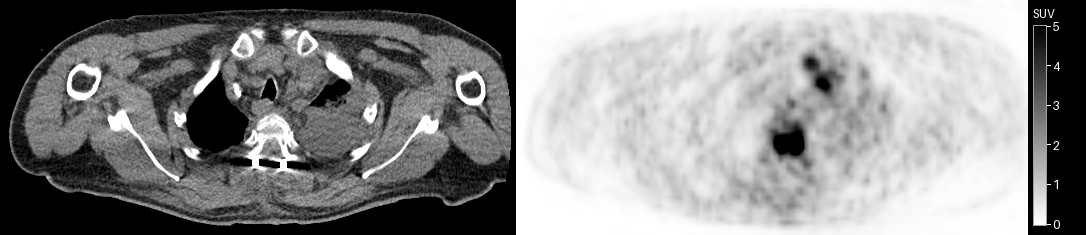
[18F]FDG PET/CT, axial view; CT on the left, PET in inverted gray scale on the right.
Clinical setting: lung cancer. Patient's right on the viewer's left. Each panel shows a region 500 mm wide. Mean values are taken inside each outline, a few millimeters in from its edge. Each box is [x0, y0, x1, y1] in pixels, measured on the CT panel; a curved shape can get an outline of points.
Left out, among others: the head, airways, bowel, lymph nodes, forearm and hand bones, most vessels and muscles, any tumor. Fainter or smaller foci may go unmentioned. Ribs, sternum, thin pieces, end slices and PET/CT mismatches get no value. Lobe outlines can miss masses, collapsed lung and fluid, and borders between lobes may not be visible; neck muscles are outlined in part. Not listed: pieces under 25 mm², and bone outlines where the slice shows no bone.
The slice passes through the thoracic inlet.
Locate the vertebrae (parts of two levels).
At [258, 114, 289, 133] and [258, 134, 286, 150].
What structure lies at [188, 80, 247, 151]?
Upper lobe of the right lung, mean SUV 0.6.
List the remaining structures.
Right lobe of the thyroid: [255, 55, 271, 69]
Left paraspinal muscles: [275, 175, 313, 200]; mean SUV 1.6
Left ribs: [328, 53, 351, 80] and [363, 104, 376, 123] and [351, 144, 370, 160]
Right paraspinal muscles: [226, 167, 268, 203]; mean SUV 1.6
Right ribs: [194, 61, 217, 95] and [175, 113, 185, 126] and [184, 149, 199, 159]
Left clavicle: [297, 31, 317, 55]; mean SUV 1.5
Right humerus: [67, 64, 99, 99]; mean SUV 0.5
Right scapula: outline 120,110 125,112 132,128 157,162 177,179 156,166 142,143 131,133 112,129 109,116 116,115; mean SUV 0.9
Left humerus: [456, 72, 484, 105]; mean SUV 0.4
Sternum: [249, 28, 264, 39] and [283, 28, 298, 39]
Right clavicle: [231, 33, 253, 57]; mean SUV 1.1
Left lobe of the thyroid: [272, 57, 282, 73]
Left scapula: outline 424,115 437,120 435,130 431,134 417,134 394,160 364,177 364,172 379,166 399,152; mean SUV 1.0
A focus of increased uptake lies in the chest, near the midline, next to the spine, at [253, 125, 294, 168]; peak above the display maximum of SUV 5. Focal uptake in the lower neck or upper chest, left of the midline, at [287, 54, 326, 99]: peak above the display maximum of SUV 5. Focal uptake in the lower neck or upper chest, near the midline, at [271, 100, 279, 108]: SUV up to 3.3 here.